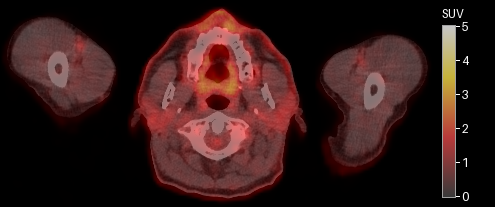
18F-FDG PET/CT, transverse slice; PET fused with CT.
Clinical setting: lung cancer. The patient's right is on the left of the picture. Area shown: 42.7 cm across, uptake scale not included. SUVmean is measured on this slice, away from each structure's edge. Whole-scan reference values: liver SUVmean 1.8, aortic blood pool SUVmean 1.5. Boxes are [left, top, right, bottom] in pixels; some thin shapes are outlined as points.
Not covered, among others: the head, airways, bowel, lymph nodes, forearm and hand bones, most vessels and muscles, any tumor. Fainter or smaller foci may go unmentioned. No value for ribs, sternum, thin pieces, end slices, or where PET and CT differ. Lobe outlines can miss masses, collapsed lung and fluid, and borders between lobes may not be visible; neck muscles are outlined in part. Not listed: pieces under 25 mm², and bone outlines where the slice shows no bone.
Level of the upper cervical spine.
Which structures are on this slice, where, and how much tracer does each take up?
Anatomy and uptake:
- Left humerus: [364, 71, 384, 108]; mean SUV 0.4
- Right humerus: [48, 50, 68, 86]; mean SUV 0.5
- Cervical vertebrae (parts of two levels): [179, 112, 247, 159] and [213, 120, 222, 131]; mean SUV 1.3
There is a focus of increased uptake at the level of the upper neck, left of the midline, in front of the spine (SUV up to 2.9 here), at [226, 80, 235, 92]. Focal uptake at the level of the upper neck, over 4 cm in front of the spine, at [226, 24, 233, 28]: SUV up to 2.7 here.